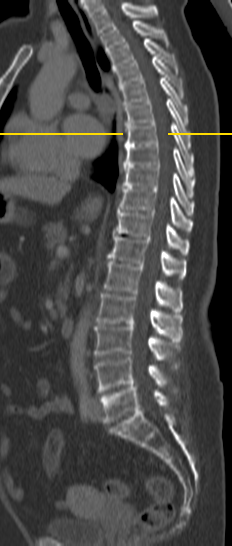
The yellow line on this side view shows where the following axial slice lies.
The line crosses the T7 vertebral body.
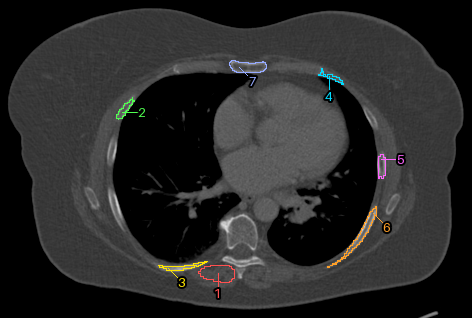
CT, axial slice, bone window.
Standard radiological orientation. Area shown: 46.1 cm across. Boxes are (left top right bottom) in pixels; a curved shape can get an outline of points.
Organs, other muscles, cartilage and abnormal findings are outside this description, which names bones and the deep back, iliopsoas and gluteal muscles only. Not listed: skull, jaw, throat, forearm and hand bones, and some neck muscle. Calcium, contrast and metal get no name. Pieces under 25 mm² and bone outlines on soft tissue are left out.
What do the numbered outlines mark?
1: right deep back muscles
2: right 5th rib
3: right 8th rib
4: left 4th rib
5: left 6th rib
6: left 7th rib
7: sternum
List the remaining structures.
Part of T6: (236 268 245 278)
T7 vertebra: (221 214 257 250) and (221 256 266 267)
Left 5th rib: (364 108 377 128)
Right 4th rib: (161 65 180 75)
Right 6th rib: (107 139 115 165)
Right 7th rib: (109 189 125 232)
Left scapula: (386 194 398 214)
Right scapula: (85 188 98 208)
Left deep back muscles: (246 268 286 284)